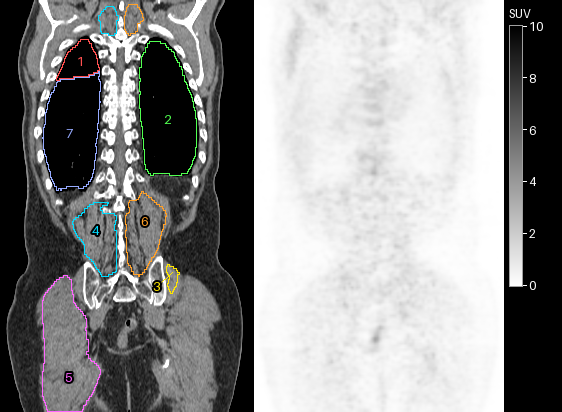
18F-FDG PET/CT, coronal reformat; CT on the left, PET in inverted gray scale on the right.
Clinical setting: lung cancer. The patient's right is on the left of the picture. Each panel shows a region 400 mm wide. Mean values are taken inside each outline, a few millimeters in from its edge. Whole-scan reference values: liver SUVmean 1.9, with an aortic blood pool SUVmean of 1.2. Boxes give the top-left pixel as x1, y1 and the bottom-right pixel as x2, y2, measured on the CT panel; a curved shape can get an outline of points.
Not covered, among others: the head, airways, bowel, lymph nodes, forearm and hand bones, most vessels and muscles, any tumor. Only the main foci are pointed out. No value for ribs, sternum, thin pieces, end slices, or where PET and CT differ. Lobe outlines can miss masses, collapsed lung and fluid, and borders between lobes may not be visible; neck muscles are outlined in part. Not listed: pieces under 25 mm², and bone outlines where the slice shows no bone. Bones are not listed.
The plane lies in the back part of the trunk.
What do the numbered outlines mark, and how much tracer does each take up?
1: right upper lobe, SUVmean 0.4, well below the liver
2: left lower lobe, SUVmean 0.5, well below the liver
3: left gluteus medius, SUVmean 0.9
4: right deep back muscles, SUVmean 0.8
5: right gluteus maximus, SUVmean 0.7
6: left deep back muscles, SUVmean 0.9
7: right lower lobe, SUVmean 0.6, well below the liver
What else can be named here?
Left upper lobe: x1=150 y1=39 x2=163 y2=42
Left gluteus maximus: x1=157 y1=275 x2=215 y2=411; SUVmean 0.6